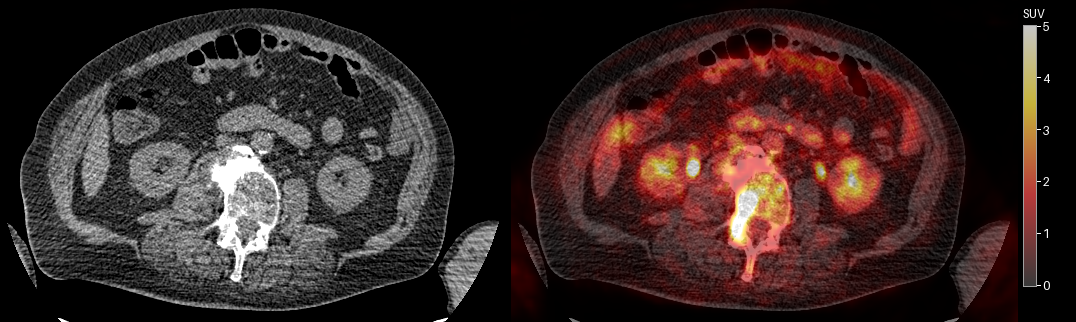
[18F]FDG PET/CT, axial view; left: CT; right: fused PET/CT.
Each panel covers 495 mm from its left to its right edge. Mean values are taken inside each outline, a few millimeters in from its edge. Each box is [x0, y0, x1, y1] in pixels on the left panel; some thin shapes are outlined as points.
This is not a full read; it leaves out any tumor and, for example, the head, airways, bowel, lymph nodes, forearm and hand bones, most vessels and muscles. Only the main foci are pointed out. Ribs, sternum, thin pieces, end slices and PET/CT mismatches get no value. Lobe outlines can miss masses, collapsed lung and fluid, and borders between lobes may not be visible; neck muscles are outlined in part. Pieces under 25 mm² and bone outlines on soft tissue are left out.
Abdominal level.
The left kidney is at [317, 155, 371, 211], mean SUV 2.3. Right kidney, [129, 141, 190, 197], mean SUV 2.7. Liver at [81, 114, 108, 196]. Aorta, [251, 131, 273, 153], mean SUV 1.8. IVC at [217, 135, 230, 145]. Left paraspinal muscles [248, 246, 327, 290]: mean SUV 0.6. Right paraspinal muscles, [148, 232, 228, 276], mean SUV 0.5. Left psoas muscle, [283, 178, 307, 228], mean SUV 0.5. Right psoas muscle [174, 163, 210, 219]: mean SUV 1.0. Vertebrae (parts of two levels) [206, 159, 278, 250] and outline 230,233 237,237 242,250 255,239 260,246 260,249 243,256 240,278 237,281 230,278 235,268 235,253 224,247: mean SUV 2.6 outside the focus.
Increased uptake in or close to the left kidney lies at [306, 167, 313, 176] and [336, 171, 346, 188]; highest among them: peak above the display maximum of SUV 5. On PET there is increased uptake at [145, 164, 158, 174] and [176, 159, 188, 175], in or next to the right kidney (highest among them: peak above the display maximum of SUV 5).
There is a focus of increased uptake in the spine (peak above the display maximum of SUV 5), at [220, 188, 253, 239].